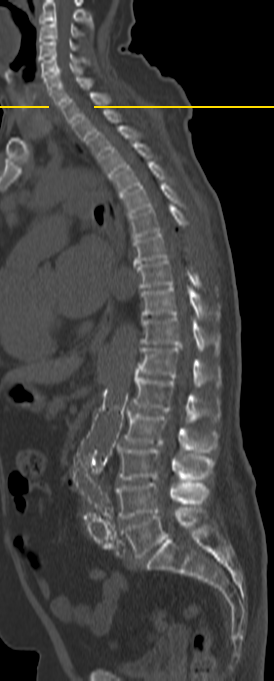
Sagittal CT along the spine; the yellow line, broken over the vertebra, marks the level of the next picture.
The line crosses the T1 vertebral body.
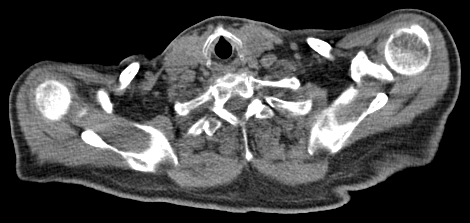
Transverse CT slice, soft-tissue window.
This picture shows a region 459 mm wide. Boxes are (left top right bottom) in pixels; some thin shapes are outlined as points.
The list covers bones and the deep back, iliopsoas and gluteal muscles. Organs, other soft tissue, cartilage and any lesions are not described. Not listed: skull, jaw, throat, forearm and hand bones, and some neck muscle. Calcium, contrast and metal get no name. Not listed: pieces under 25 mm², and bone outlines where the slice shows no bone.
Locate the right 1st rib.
At (176 93 208 115).
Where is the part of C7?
At (216 74 230 85).
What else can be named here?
Left 1st rib: (253 77 298 88)
Part of T2: (251 99 273 118) and (205 119 219 135)
T1 vertebra: (211 79 253 124) and (245 105 255 118)
Right clavicle: (118 64 137 90)
Right 2nd rib: (190 121 205 133)
Right deep back muscles: (208 126 241 159)
Left scapula: outline 361,52 370,62 384,65 392,77 382,79 363,75 355,97 334,117 341,118 344,123 351,121 365,111 378,94 385,94 387,100 358,124 345,143 333,150 311,137 312,125 323,110 356,82 351,66
Right humerus: (36 80 70 120)
Left clavicle: (308 39 331 58)
Left 2nd rib: (267 98 310 113)
Left humerus: (385 25 429 75)
Right scapula: outline 86,130 112,147 136,153 148,148 150,136 158,132 166,138 173,155 163,155 151,169 134,168 116,152 85,142 80,135 and (96 91 111 112) and (80 106 89 114)
Left deep back muscles: (251 120 279 158)